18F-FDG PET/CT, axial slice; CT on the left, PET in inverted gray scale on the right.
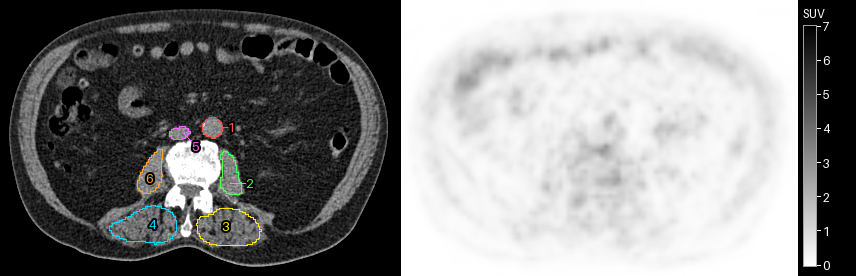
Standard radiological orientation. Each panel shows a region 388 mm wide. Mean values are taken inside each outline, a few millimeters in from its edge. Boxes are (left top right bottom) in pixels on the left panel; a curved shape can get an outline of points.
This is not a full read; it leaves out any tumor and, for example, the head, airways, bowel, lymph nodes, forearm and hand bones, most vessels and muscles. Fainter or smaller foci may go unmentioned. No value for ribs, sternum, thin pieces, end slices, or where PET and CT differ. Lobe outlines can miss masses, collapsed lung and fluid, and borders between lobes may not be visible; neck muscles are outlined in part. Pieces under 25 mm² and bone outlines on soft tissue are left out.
The slice passes through the abdomen.
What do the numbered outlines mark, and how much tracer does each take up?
1: aorta, SUVmean 1.1
2: left psoas, SUVmean 1.0
3: left deep back muscles, SUVmean 0.7
4: right deep back muscles, SUVmean 0.6
5: inferior vena cava
6: right psoas, SUVmean 0.9
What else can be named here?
Vertebrae (parts of two levels): (165 142 219 211) and (171 194 184 207) and (194 197 205 210) and (182 216 192 236); SUVmean 1.7